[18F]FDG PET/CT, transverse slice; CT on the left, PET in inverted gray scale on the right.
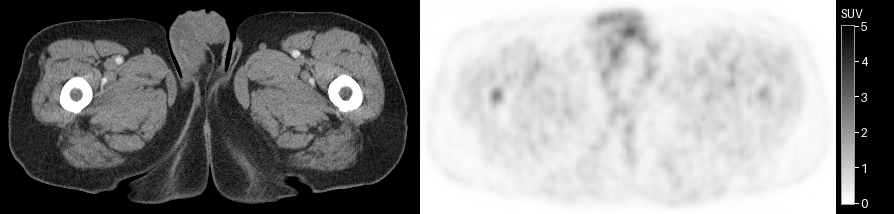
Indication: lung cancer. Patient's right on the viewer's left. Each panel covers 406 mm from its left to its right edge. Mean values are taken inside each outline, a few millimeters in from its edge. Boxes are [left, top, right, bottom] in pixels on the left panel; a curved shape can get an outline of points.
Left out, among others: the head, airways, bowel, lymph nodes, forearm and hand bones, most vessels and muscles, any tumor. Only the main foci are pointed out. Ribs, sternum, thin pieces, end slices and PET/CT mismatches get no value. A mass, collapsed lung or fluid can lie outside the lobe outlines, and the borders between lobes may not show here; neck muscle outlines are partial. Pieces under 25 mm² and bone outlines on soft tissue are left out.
Level of the upper thighs, below the pelvic bones.
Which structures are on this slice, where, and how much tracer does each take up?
| Structure | Location | Uptake |
|---|---|---|
| left gluteus maximus | [299, 128, 355, 167] | SUVmean about 0.6 |
| right gluteus maximus | [64, 132, 111, 165] | SUVmean about 0.5 |
| left femur | [328, 75, 362, 112] | SUVmean about 0.9 |
| right femur | [60, 77, 92, 113] | SUVmean about 1.1 |